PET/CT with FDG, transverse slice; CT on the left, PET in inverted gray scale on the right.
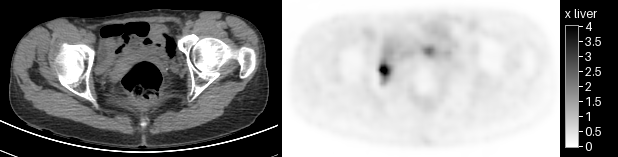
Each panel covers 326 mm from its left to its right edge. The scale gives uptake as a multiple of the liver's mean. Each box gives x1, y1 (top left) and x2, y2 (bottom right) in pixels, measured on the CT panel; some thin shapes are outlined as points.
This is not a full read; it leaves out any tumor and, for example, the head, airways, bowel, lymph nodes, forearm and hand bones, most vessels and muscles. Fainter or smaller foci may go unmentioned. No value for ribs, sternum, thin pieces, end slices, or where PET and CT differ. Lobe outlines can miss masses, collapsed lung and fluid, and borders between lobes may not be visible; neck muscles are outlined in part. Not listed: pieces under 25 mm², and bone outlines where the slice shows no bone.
Pelvis.
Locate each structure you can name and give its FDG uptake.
Left external iliac or femoral artery at x1=186 y1=20 x2=193 y2=27. Right external iliac or femoral artery: x1=81 y1=29 x2=85 y2=34. Left external iliac or femoral vein at x1=182 y1=26 x2=189 y2=34. The right external iliac or femoral vein is at x1=86 y1=33 x2=94 y2=42. The left gluteus maximus is at outline 233,82 244,84 216,116 183,128 156,130 155,123 163,115 183,110 203,96, about 0.3 x liver. Right gluteus maximus outline 26,89 58,93 99,115 125,119 129,130 119,132 49,113 36,107 26,97: about 0.3 x liver. The right gluteus medius is at x1=13 y1=37 x2=39 y2=87, about 0.3 x liver. Right gluteus minimus at x1=37 y1=43 x2=56 y2=83. Left iliopsoas muscle x1=192 y1=16 x2=216 y2=36: about 0.3 x liver. Right iliopsoas muscle, x1=55 y1=22 x2=85 y2=43, about 0.5 x liver. The left acetabulum and ischium are at outline 192,34 199,41 190,50 191,56 201,67 215,71 218,76 189,100 192,79 186,55 179,48 178,41, about 0.5 x liver. Right pelvic bone around the acetabulum, x1=60 y1=44 x2=94 y2=101, about 0.4 x liver. Left femur x1=193 y1=37 x2=255 y2=77: about 0.1 x liver. The right femur is at x1=55 y1=49 x2=83 y2=79, about 0.2 x liver.
Further areas of uptake in the abdomen or pelvis: x1=97 y1=62 x2=108 y2=78 and x1=144 y1=48 x2=150 y2=53; brightest of these: peak above the display maximum of 4 x liver.